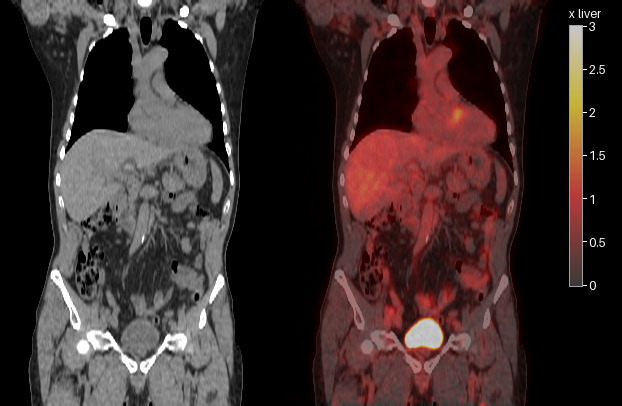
18F-FDG PET/CT, coronal reformat; CT on the left, PET fused with CT on the right.
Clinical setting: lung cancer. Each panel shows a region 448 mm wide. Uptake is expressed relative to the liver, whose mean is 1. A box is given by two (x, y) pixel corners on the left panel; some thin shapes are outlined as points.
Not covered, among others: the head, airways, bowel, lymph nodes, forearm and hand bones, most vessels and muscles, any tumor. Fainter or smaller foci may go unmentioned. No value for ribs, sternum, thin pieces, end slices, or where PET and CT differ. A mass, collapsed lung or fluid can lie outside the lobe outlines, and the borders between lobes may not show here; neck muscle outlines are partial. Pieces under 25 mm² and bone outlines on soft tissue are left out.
The plane lies in the middle of the trunk.
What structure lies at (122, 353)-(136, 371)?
Right pubis.
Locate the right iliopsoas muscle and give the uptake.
At (70, 290)-(98, 330) and (64, 356)-(83, 371); about 0.3 x liver.
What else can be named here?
Upper lobe of the left lung: (161, 22)-(221, 130); about 0.2 x liver
Left ventricle: (177, 112)-(207, 140) and (164, 112)-(168, 118); about 0.7 x liver
Left iliopsoas muscle: (177, 290)-(211, 343) and (190, 344)-(209, 368); about 0.3 x liver
Lower lobe of the right lung: outline (76, 109) (78, 112) (80, 109) (83, 109) (84, 112) (91, 112) (92, 116) (96, 116) (107, 127) (92, 127) (91, 130) (84, 130) (68, 146); about 0.2 x liver
Right femur: (77, 340)-(89, 355)
Bladder: (119, 319)-(159, 349); peak above the display maximum of 3 x liver
Middle lobe of the right lung: (77, 91)-(133, 130); about 0.2 x liver
Lower lobe of the left lung: (209, 131)-(227, 165)
Pancreas: (163, 175)-(182, 190) and (128, 184)-(139, 205); about 0.6 x liver
Left external iliac artery: (169, 319)-(176, 324)
Right ventricle: (149, 119)-(182, 146); about 0.7 x liver
Stomach with its contents: (174, 147)-(206, 186) and (174, 194)-(193, 211); about 0.6 x liver
Left acetabulum and superior pubic ramus: (158, 334)-(185, 352); about 0.4 x liver
Right external iliac artery: (100, 315)-(104, 321)
Liver: (61, 131)-(176, 221); here 1.0 times the whole liver's mean
Right iliac bone: outline (54, 269) (59, 272) (70, 302) (77, 312) (77, 318) (80, 322) (79, 327) (73, 327) (71, 324) (70, 309) (65, 302) (62, 290) (51, 277) (51, 272); about 0.3 x liver
Spleen: (211, 159)-(223, 202); about 0.5 x liver
Right clavicle: (104, 16)-(114, 27)
Upper lobe of the right lung: (78, 28)-(131, 96); about 0.2 x liver
Right external iliac or femoral vein: (100, 319)-(106, 330)
Right gluteus minimus: (54, 284)-(66, 327); about 0.3 x liver
Left external iliac or femoral vein: (170, 325)-(176, 330)
Pulmonary artery: (152, 75)-(173, 102); about 0.7 x liver
Left clavicle: (180, 6)-(187, 18)
Right ribs: (103, 25)-(112, 36) and (89, 41)-(94, 49) and (81, 72)-(83, 80) and (74, 97)-(77, 105) and (70, 112)-(73, 124) and (67, 131)-(69, 140) and (60, 147)-(64, 158) and (56, 175)-(59, 186) and (59, 197)-(63, 205)
Portal or splenic vein: (111, 169)-(126, 180) and (128, 178)-(137, 183)
Right common iliac artery: (130, 247)-(133, 255)
Left pubis: (140, 356)-(154, 374)
Left ribs: (179, 16)-(186, 27) and (195, 34)-(201, 43) and (210, 62)-(212, 71) and (216, 84)-(220, 93) and (221, 103)-(224, 115) and (223, 122)-(226, 133) and (226, 144)-(229, 155) and (230, 172)-(232, 183) and (224, 200)-(228, 211)
Aorta: (139, 50)-(167, 115) and (132, 197)-(148, 246); about 0.7 x liver
Right pelvic bone around the acetabulum: (87, 331)-(118, 349); about 0.5 x liver
Heart muscle: outline (176, 103) (180, 103) (181, 106) (192, 106) (193, 109) (201, 112) (201, 115) (207, 119) (212, 128) (208, 143) (194, 146) (193, 143) (183, 143) (182, 140) (177, 140) (177, 137) (170, 133) (163, 119) (169, 118) (169, 106) (175, 106); about 1.1 x liver
Right atrium: (128, 103)-(154, 136); about 0.7 x liver
Left iliac bone: (210, 275)-(223, 302) and (199, 309)-(206, 327)
Right gluteus medius: (40, 294)-(53, 327)
Vertebra: (138, 0)-(150, 5)